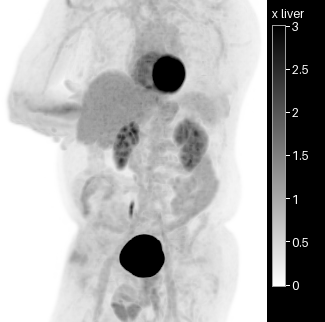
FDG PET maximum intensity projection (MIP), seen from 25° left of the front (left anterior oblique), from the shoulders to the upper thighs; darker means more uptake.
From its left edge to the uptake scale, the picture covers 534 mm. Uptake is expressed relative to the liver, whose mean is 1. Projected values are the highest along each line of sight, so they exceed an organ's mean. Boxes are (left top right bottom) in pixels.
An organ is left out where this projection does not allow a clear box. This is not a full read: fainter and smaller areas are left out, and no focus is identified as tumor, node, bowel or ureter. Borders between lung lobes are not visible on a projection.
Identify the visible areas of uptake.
From top to bottom:
Heart: (125 49 185 96); peak above 3 times the liver's mean, the top of the scale
Liver: (74 72 166 155); projected value about 1.1 x the liver's mean
Spleen: (176 94 219 133); projected value about 0.8 x the liver's mean
Left kidney: (169 118 209 177); peak uptake 2.4 times the liver's mean
Right kidney: (110 117 142 171); peak uptake 2.7 times the liver's mean
Urinary bladder: (118 233 166 279); peak above 3 times the liver's mean, the top of the scale